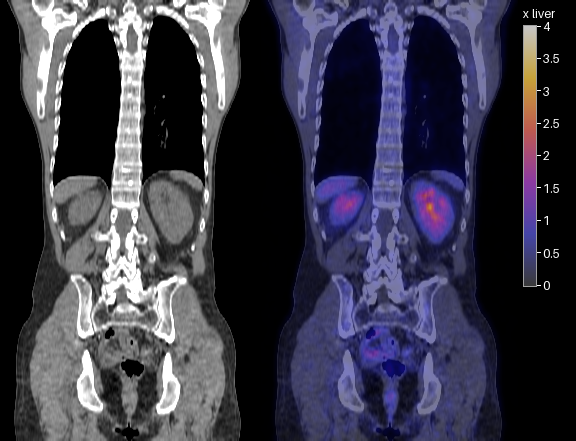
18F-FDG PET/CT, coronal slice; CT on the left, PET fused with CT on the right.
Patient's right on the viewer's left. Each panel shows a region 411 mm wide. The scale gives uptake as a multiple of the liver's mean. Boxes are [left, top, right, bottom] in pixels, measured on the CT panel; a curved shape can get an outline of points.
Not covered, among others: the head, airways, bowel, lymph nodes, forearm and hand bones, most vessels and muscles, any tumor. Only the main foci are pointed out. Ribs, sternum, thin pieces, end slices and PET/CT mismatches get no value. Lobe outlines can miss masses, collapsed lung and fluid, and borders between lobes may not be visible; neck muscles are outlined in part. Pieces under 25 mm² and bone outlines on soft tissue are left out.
The plane lies in the back part of the trunk.
| Structure | Location | Uptake |
|---|---|---|
| left kidney | [149, 181, 192, 243] | about 1.3 x liver |
| right kidney | [68, 191, 101, 224] | about 1.3 x liver |
| liver | [55, 178, 96, 202] | here 0.9 times the whole liver's mean |
| lower lobe of the left lung | [143, 59, 203, 180] | about 0.2 x liver |
| lower lobe of the right lung | [54, 69, 120, 184] | about 0.1 x liver |
| upper lobe of the left lung | [146, 16, 199, 71] | about 0.2 x liver |
| upper lobe of the right lung | [63, 19, 118, 80] | about 0.2 x liver |
| spleen | [170, 172, 201, 190] | - |
| left paraspinal muscles | [136, 0, 147, 8] | - |
| right paraspinal muscles | [92, 253, 102, 274] and [108, 0, 123, 12] | - |
| left gluteus maximus | [192, 335, 222, 440] | about 0.3 x liver |
| right gluteus maximus | [31, 316, 69, 440] | about 0.3 x liver |
| left gluteus medius | [174, 288, 200, 349] | about 0.3 x liver |
| right gluteus medius | [54, 281, 77, 343] | about 0.3 x liver |
| left psoas muscle | [142, 206, 153, 234] | - |
| right psoas muscle | [100, 203, 107, 224] | - |
| left iliac bone | [156, 275, 186, 343] | about 0.5 x liver |
| left pelvic bone | [157, 353, 179, 415] | about 0.4 x liver |
| right pelvic bone | [77, 350, 102, 412] | about 0.4 x liver |
| right iliac bone | [70, 275, 92, 337] | about 0.6 x liver |
| sacrum | [92, 288, 159, 334] | about 0.4 x liver |
| left clavicle | [174, 0, 188, 5] | - |
| right clavicle | [72, 0, 86, 8] | - |
| left humerus | [206, 0, 226, 12] | - |
| right humerus | [32, 0, 53, 18] | about 0.2 x liver |
| left scapula | outline 203,0 208,3 211,9 215,9 216,13 220,13 219,21 214,28 214,43 216,44 219,41 219,52 222,59 224,81 224,105 222,108 218,105 219,94 209,31 203,21 186,18 185,15 185,3 192,3 193,6 194,3 202,3 | about 0.3 x liver |
| right scapula | outline 54,6 59,6 60,9 63,9 67,16 70,13 76,13 76,21 75,24 69,24 68,27 61,27 60,30 57,30 52,41 46,90 43,97 44,115 40,118 37,112 37,91 42,90 42,81 37,77 37,72 42,47 45,50 48,49 48,31 42,27 42,19 53,12 | about 0.4 x liver |
| vertebrae (parts of 17 levels) | [123, 0, 135, 15] and [107, 6, 115, 18] and [144, 6, 151, 15] and [119, 13, 141, 24] and [134, 22, 145, 33] and [115, 25, 127, 33] and [121, 34, 126, 52] and [137, 34, 141, 52] and [121, 53, 142, 68] and [122, 69, 141, 83] and [121, 84, 140, 99] and [120, 100, 139, 115] and [118, 116, 139, 130] and [116, 131, 140, 146] and [114, 147, 140, 165] and [112, 169, 140, 184] and [111, 188, 139, 205] and [111, 210, 116, 221] and [131, 210, 137, 221] and outline 111,225 114,225 115,234 118,235 119,241 115,250 115,259 112,259 111,241 96,240 94,237 96,231 101,231 101,234 105,235 106,231 110,230 and [125, 228, 146, 259] and [105, 247, 139, 277] and [149, 256, 154, 262] and outline 138,269 140,280 139,284 135,285 134,290 125,287 122,280 121,284 118,287 114,287 113,290 107,290 105,287 105,285 110,285 111,281 117,281 118,278 126,278 127,281 133,281 and [103, 272, 107, 280] | about 0.6 x liver |
| right ribs | outline 100,9 104,9 104,15 102,18 94,18 93,21 89,21 88,24 81,27 73,37 73,31 75,28 77,28 81,22 85,22 89,16 93,16 94,13 99,13 and [109, 25, 114, 30] and [114, 38, 119, 46] and [64, 44, 71, 55] and [118, 50, 121, 58] and [59, 63, 64, 74] and [56, 81, 61, 93] and [55, 97, 60, 112] and [55, 116, 59, 127] and [53, 134, 57, 149] and [51, 156, 53, 171] and [50, 181, 52, 196] and [53, 210, 55, 221] and [61, 231, 63, 240] | - |
| left ribs | outline 157,6 166,6 167,9 172,9 173,13 177,13 179,18 186,22 187,27 185,27 184,24 181,24 180,21 176,21 175,18 171,18 170,15 163,15 162,12 157,12 and [146, 25, 149, 27] and [190, 34, 197, 46] and [143, 38, 147, 46] and [143, 50, 145, 58] and [197, 56, 203, 68] and [201, 75, 205, 87] and [201, 94, 205, 108] and [202, 116, 205, 127] and [202, 134, 205, 149] and [204, 160, 207, 174] and [205, 191, 208, 202] and [200, 219, 204, 230] | - |
On PET there is increased uptake at [162, 194, 166, 196] and [165, 203, 175, 218], in or next to the left kidney (highest among them: up to 3.0 x liver).